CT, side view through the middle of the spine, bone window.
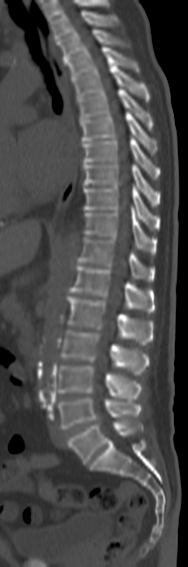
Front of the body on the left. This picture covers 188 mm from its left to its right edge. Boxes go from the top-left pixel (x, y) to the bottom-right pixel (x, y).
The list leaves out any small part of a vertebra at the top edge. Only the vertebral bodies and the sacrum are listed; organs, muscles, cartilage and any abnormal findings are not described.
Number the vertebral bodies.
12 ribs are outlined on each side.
Numbering runs down from C1 and counts 12 vertebrae as thoracic, with or without ribs. That leaves six lumbar vertebrae above the sacrum. Other ways of numbering can give other names.
[{"structure": "T1", "location": "(44, 1) to (60, 17) (cut by the top edge)"}, {"structure": "T2", "location": "(51, 17) to (71, 35)"}, {"structure": "T3", "location": "(60, 35) to (82, 54)"}, {"structure": "T4", "location": "(67, 53) to (92, 75)"}, {"structure": "T5", "location": "(75, 72) to (101, 95)"}, {"structure": "T6", "location": "(80, 95) to (107, 116)"}, {"structure": "T7", "location": "(83, 117) to (113, 140)"}, {"structure": "T8", "location": "(86, 141) to (116, 161)"}, {"structure": "T9", "location": "(86, 165) to (118, 185)"}, {"structure": "T10", "location": "(86, 189) to (118, 209)"}, {"structure": "T11", "location": "(86, 213) to (118, 235)"}, {"structure": "T12", "location": "(81, 240) to (113, 263)"}, {"structure": "L1", "location": "(75, 267) to (108, 293)"}, {"structure": "L2", "location": "(70, 299) to (104, 326)"}, {"structure": "L3", "location": "(63, 332) to (96, 359)"}, {"structure": "L4", "location": "(58, 366) to (92, 392)"}, {"structure": "L5", "location": "(60, 399) to (93, 425)"}, {"structure": "L6", "location": "(69, 426) to (102, 459)"}, {"structure": "sacrum and coccyx", "location": "(89, 441) to (164, 554)"}]